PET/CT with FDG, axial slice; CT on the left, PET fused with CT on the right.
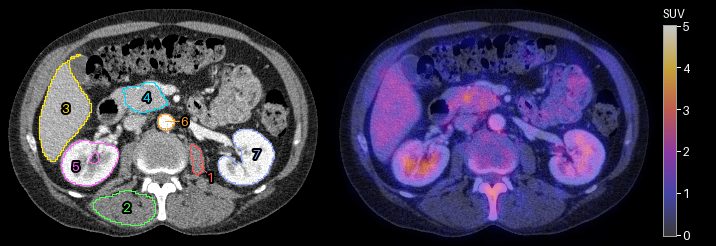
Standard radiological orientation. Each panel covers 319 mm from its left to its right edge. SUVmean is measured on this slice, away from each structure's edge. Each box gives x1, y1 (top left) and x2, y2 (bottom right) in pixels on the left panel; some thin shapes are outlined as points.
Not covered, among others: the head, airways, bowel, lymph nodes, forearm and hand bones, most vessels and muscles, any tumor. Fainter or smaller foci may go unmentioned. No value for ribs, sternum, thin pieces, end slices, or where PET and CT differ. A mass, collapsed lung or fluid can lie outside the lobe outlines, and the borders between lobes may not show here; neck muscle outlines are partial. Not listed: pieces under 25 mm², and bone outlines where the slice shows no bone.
Abdominal level.
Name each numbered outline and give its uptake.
1: left psoas
2: right deep back muscles, SUVmean 0.5
3: liver, SUVmean 1.8
4: pancreas, SUVmean 2.1
5: right kidney, SUVmean 2.1
6: aorta
7: left kidney, SUVmean 1.9
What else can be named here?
Gallbladder: x1=70 y1=56 x2=89 y2=82; SUVmean 1.0
Inferior vena cava: x1=124 y1=114 x2=146 y2=130; SUVmean 1.4
Left deep back muscles: x1=168 y1=188 x2=229 y2=225; SUVmean 0.6
Right psoas: x1=121 y1=145 x2=131 y2=176
Vertebrae (parts of two levels): x1=150 y1=170 x2=160 y2=172 and x1=162 y1=170 x2=174 y2=173 and x1=142 y1=179 x2=149 y2=190 and x1=172 y1=179 x2=181 y2=189 and x1=148 y1=183 x2=175 y2=219
Right ribs: x1=27 y1=136 x2=35 y2=150 and x1=68 y1=191 x2=81 y2=196
Left rib: x1=255 y1=185 x2=264 y2=192